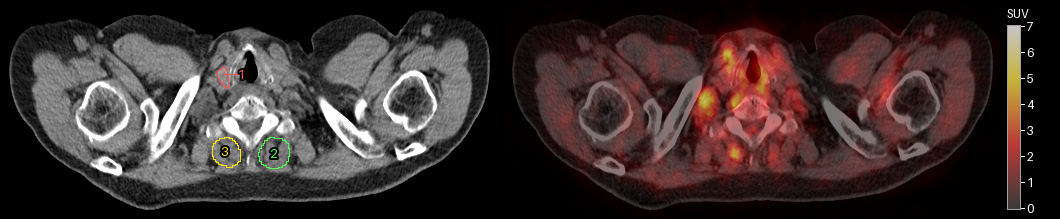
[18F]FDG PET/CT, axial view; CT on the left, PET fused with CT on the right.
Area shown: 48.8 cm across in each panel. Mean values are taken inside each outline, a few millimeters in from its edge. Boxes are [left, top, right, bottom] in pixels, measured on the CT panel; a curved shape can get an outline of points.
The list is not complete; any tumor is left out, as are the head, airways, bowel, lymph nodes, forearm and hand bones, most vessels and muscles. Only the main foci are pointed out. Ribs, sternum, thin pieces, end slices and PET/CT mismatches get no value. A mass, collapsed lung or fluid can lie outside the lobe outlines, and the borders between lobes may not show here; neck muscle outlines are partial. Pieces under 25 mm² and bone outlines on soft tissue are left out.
Lower neck.
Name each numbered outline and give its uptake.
1: right thyroid lobe
2: left deep back muscles (part), SUVmean 1.4
3: right deep back muscles (part)
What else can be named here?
Left thyroid lobe: [270, 78, 278, 87]
Left clavicle: outline 322,101 358,129 369,131 381,145 380,153 367,157 348,146 328,121; SUVmean 0.3
Right clavicle: outline 194,77 197,77 196,90 170,144 152,158 148,137 156,133 182,86; SUVmean 0.3
Left humerus: [383, 70, 436, 132]; SUVmean 0.4
Right humerus: [76, 81, 129, 141]; SUVmean 0.3
Left scapula: [396, 142, 424, 158] and [356, 101, 364, 117]
Right scapula: [141, 100, 158, 136] and [93, 156, 121, 174]; SUVmean 0.4
Vertebrae (parts of two levels): [223, 97, 277, 150] and [275, 111, 289, 116] and [278, 120, 294, 133] and [207, 125, 220, 136]; SUVmean 1.9
There is a focus of increased uptake in the lower neck, right of the midline, next to the right clavicle (peak SUV 5.9 in this picture), at [194, 88, 211, 117]. A focus of increased uptake lies in the lower neck, right of the midline, next to the right thyroid lobe, at [218, 48, 233, 77]; peak SUV 5.5 in this picture. A focus of increased uptake lies in the lower neck, right of the midline, next to the spine, at [227, 89, 242, 108]; peak SUV 4.9 in this picture. A focus of increased uptake lies in the right deep back muscles, at [227, 145, 236, 160]; peak SUV 4.9 in this picture. A focus of increased uptake lies in the lower neck, near the midline, next to the spine, at [252, 62, 265, 101]; peak SUV 4.4 in this picture. A focus of increased uptake lies in the lower neck, right of the midline, in front of the spine, at [234, 67, 244, 87]; peak SUV 3.6 in this picture. At the edge of a vertebra, degenerative change or muscle can take up FDG; infection, inflammation or a tumor can look the same.